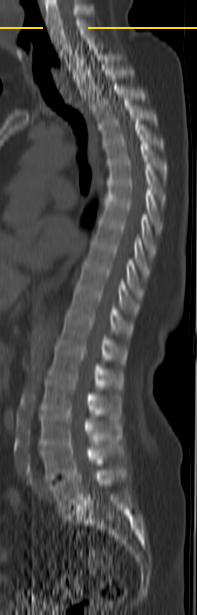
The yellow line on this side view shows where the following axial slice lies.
The line runs through the body of C3.
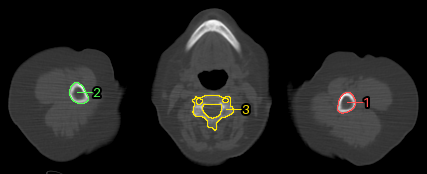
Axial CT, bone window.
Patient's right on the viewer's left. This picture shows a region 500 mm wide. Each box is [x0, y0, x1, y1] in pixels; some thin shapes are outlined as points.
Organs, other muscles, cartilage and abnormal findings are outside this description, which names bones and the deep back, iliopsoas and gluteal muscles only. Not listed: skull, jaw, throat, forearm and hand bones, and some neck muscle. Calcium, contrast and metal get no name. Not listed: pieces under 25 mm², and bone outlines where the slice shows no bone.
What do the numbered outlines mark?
1: left humerus
2: right humerus
3: C3 vertebra